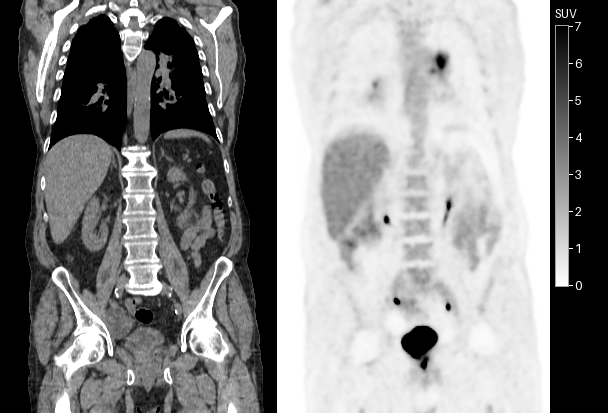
[18F]FDG PET/CT, coronal view; left: CT; right: PET, darker meaning more uptake.
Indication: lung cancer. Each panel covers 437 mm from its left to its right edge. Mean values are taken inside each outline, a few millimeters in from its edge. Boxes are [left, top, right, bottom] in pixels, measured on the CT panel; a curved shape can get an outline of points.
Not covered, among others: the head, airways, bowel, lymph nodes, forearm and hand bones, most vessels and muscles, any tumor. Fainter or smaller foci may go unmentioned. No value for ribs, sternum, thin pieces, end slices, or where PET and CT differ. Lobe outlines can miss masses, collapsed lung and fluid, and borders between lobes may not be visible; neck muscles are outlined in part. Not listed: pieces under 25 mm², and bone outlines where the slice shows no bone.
The plane lies in the middle of the trunk.
Structures:
Left adrenal gland: [161, 149, 171, 161]
Right adrenal gland: [110, 155, 115, 169]
Urinary bladder: [125, 329, 161, 352]; peak above SUV 7, the top of the scale
Left kidney: outline 189,185 195,193 194,203 190,207 190,217 186,221 188,224 183,229 179,229 175,224 175,220 178,214 187,206 and [167, 165, 188, 182]
Right kidney: [81, 197, 107, 250]; SUVmean 2.3
Liver: [45, 135, 111, 243]; SUVmean 2.9
Left lower lobe: [145, 35, 217, 140]; SUVmean 0.5
Right lower lobe: [49, 62, 125, 148]; SUVmean 0.7
Right middle lobe: [61, 86, 75, 94]
Left upper lobe: [152, 18, 193, 45] and [163, 47, 172, 52]; SUVmean 0.5
Right upper lobe: [63, 16, 121, 87]; SUVmean 0.5
Spleen: [164, 130, 209, 145]
Aorta: [133, 51, 155, 141]; SUVmean 1.9
Right iliac artery: [115, 288, 119, 294]
Left iliac vein: [175, 302, 181, 314] and [161, 283, 169, 292]
Right iliac vein: [116, 274, 125, 289] and [111, 301, 115, 305]
Pulmonary artery: [164, 76, 169, 85]
Left deep back muscles: [139, 0, 157, 11]; SUVmean 0.8
Right deep back muscles: [111, 0, 128, 10]
Left gluteus medius: [227, 272, 248, 336]; SUVmean 0.6
Right gluteus medius: [34, 281, 56, 354]; SUVmean 0.6
Left gluteus minimus: [214, 285, 234, 338]; SUVmean 0.6
Right gluteus minimus: [55, 290, 72, 345]; SUVmean 0.6
Left iliopsoas: outline 157,200 166,229 182,260 190,292 202,280 210,265 213,265 213,275 209,284 195,307 186,315 162,264 158,247 159,232 156,224 159,215 156,208 and [214, 367, 224, 382]; SUVmean 0.6
Right iliopsoas: outline 117,214 121,223 122,256 116,280 104,304 102,317 98,319 79,298 73,289 71,279 74,279 82,290 88,290 92,293 96,291 98,272 and [70, 374, 80, 387]; SUVmean 0.6
Left ilium and acetabulum: outline 220,257 227,258 231,268 229,273 221,279 213,295 210,314 215,326 214,328 198,328 191,335 187,335 183,352 181,350 181,330 184,322 205,294 213,278 216,262; SUVmean 0.9
Left inferior pubic (ischiopubic) ramus: [164, 367, 171, 384]
Right ilium and acetabulum: outline 57,267 63,267 78,298 103,323 110,339 111,356 108,354 106,344 101,343 94,336 75,335 75,330 78,326 75,311 67,295 54,282 52,277; SUVmean 0.9
Right inferior pubic (ischiopubic) ramus: [127, 369, 133, 384]
Sacrum: [131, 290, 150, 294]
Left femur: [189, 325, 227, 363] and [227, 401, 236, 412]; SUVmean 0.3
Right femur: [55, 334, 103, 382] and [54, 388, 70, 412]; SUVmean 0.4
Left scapula: outline 223,7 229,7 230,13 222,21 221,24 217,26 214,32 214,36 216,42 216,59 217,60 216,69 219,77 219,82 221,84 221,92 220,93 221,104 220,106 217,106 217,100 219,97 219,93 220,92 220,84 219,83 219,79 217,78 215,71 216,69 215,44 213,35 206,29 204,25 201,24 200,21 201,19 202,21 207,23 208,25 209,23 212,23; SUVmean 0.6
Right scapula: outline 73,0 77,0 75,8 62,19 58,26 55,45 45,70 41,101 38,101 36,94 38,67 45,40 53,27 54,12 58,7 69,5; SUVmean 0.8
Vertebrae (parts of 11 levels): [129, 0, 136, 6] and [109, 4, 117, 11] and [121, 9, 143, 18] and [138, 16, 150, 27] and [119, 18, 128, 25] and [124, 30, 130, 32] and [123, 33, 141, 50] and [123, 49, 138, 61] and [123, 153, 152, 169] and [123, 172, 154, 191] and [123, 195, 154, 213] and [123, 218, 156, 238] and [125, 241, 157, 263] and [127, 265, 160, 287]; SUVmean 2.0
Right ribs: [86, 5, 104, 15] and [109, 14, 116, 22] and [70, 25, 77, 32] and [120, 32, 122, 38] and [63, 42, 69, 52] and [59, 56, 65, 64] and [56, 70, 62, 80] and [54, 90, 59, 101] and [49, 111, 55, 124] and [43, 137, 48, 152] and [41, 178, 44, 189] and [43, 214, 45, 217]
Left ribs: [150, 16, 160, 22] and [180, 19, 190, 27] and [143, 32, 147, 38] and [194, 37, 201, 46] and [198, 51, 204, 61] and [202, 67, 207, 76] and [205, 83, 210, 94] and [208, 104, 214, 115] and [216, 128, 221, 141] and [224, 160, 227, 171] and [228, 199, 230, 205]
Increased uptake in or close to the urinary bladder lies at [124, 325, 160, 370]; peak above SUV 7, the top of the scale. Increased uptake in or close to the left kidney lies at [169, 200, 173, 210]; peak above SUV 7, the top of the scale. Increased uptake in or close to the right kidney lies at [107, 216, 111, 222]; peak above SUV 7, the top of the scale.
Focal uptake in the chest, left of the midline, next to the left lower lobe and the aorta, at [158, 53, 169, 71]: peak above SUV 7, the top of the scale.
There is also increased uptake at [117, 297, 122, 305] (peak above SUV 7, the top of the scale), outside the named organs. Uptake is also increased at [169, 302, 172, 310] and [71, 243, 74, 245] (brightest of these: peak above SUV 7, the top of the scale).